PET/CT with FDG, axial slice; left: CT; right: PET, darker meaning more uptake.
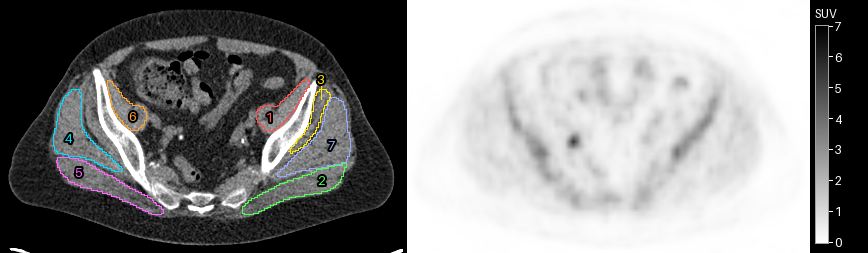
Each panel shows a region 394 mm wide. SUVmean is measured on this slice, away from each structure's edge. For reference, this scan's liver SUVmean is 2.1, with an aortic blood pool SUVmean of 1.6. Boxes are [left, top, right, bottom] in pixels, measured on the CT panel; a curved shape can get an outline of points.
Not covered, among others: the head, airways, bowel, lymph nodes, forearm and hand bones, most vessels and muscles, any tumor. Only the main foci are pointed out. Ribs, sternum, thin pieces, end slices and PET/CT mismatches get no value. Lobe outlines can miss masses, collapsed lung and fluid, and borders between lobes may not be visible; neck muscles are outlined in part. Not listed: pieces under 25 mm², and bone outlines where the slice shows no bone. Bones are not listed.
Pelvis.
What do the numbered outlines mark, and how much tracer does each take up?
1: left iliopsoas, SUVmean 0.9
2: left gluteus maximus, SUVmean 0.7
3: left gluteus minimus, SUVmean 0.8
4: right gluteus medius, SUVmean 0.8
5: right gluteus maximus, SUVmean 0.7
6: right iliopsoas, SUVmean 0.9
7: left gluteus medius, SUVmean 1.0
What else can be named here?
Left iliac artery: [250, 109, 255, 116]
Left iliac vein: [245, 117, 255, 128]
Right iliac vein: [151, 115, 161, 127]
Right gluteus minimus: outline 85,81 92,83 96,119 115,146 115,153 103,147 88,127 83,111; SUVmean 0.9
There is also increased uptake at [164, 138, 169, 145] (peak SUV 5.4 in this picture), outside the named organs.